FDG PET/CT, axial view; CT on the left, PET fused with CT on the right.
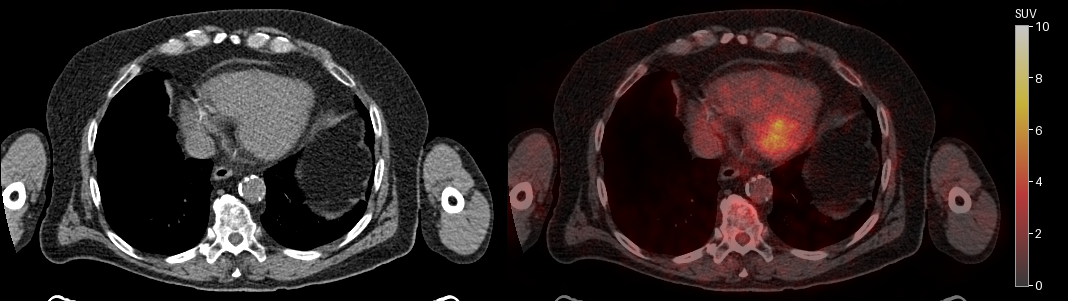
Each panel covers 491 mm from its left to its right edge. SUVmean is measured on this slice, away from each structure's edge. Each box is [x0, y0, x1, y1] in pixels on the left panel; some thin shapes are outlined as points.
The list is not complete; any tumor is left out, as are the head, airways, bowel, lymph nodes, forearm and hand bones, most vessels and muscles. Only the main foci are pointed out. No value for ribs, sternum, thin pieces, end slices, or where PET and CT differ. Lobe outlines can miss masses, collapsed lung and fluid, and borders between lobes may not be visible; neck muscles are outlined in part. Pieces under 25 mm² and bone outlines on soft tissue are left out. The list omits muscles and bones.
The slice passes through the chest.
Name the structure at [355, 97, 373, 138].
Left upper lobe.
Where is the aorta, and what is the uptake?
At [238, 176, 265, 202]; SUVmean 1.4.
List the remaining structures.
Left ventricle: [252, 92, 300, 141]
Right atrium: [178, 99, 220, 148]; SUVmean 1.6
Right ventricle: [201, 69, 288, 119]; SUVmean 1.6
Right middle lobe: [98, 71, 176, 135]; SUVmean 0.4
Inferior vena cava: [184, 137, 214, 158]
Myocardium: [237, 80, 316, 158]; SUVmean 2.5
Left lower lobe: [261, 154, 365, 250] and [366, 176, 373, 198] and [365, 137, 373, 147]; SUVmean 0.5
Right lower lobe: [95, 128, 211, 255]; SUVmean 0.4